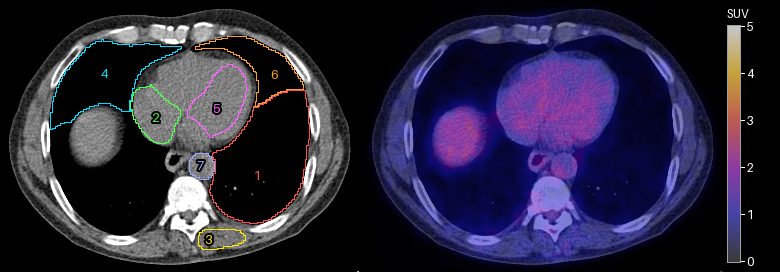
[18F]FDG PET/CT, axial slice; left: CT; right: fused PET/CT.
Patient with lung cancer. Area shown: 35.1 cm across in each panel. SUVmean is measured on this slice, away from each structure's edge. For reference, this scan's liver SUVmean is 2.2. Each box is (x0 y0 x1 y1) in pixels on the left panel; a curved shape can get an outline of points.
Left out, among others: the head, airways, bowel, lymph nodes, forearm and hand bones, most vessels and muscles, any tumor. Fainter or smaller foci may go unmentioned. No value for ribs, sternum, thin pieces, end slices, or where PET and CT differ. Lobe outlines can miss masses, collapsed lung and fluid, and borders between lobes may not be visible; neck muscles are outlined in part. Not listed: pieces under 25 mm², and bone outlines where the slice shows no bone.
The slice passes through the chest.
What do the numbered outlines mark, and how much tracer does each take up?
1: left lower lobe, SUVmean about 0.5, well below the liver
2: right atrium, SUVmean about 1.6, below the liver
3: left deep back muscles, SUVmean about 1.0
4: right middle lobe, SUVmean about 0.4, well below the liver
5: left ventricle, SUVmean about 1.7, below the liver
6: left upper lobe, SUVmean about 0.4, well below the liver
7: aorta, SUVmean about 1.4, below the liver
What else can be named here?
Right lower lobe: (50 112 172 234); SUVmean about 0.6, well below the liver
Myocardium: outline 221,58 238,58 249,67 254,78 254,102 245,126 231,139 213,143 210,138 228,130 244,105 247,84 242,70 232,63 222,65 211,76 205,89 189,103 186,114 182,112 181,104 192,84; SUVmean about 1.4, below the liver
Left atrium: (179 118 208 143); SUVmean about 1.6, below the liver
Right ventricle: (152 52 220 106); SUVmean about 1.6, below the liver
Right deep back muscles: (138 232 188 254); SUVmean about 0.9
Sternum: (159 26 186 43)
Vertebrae (parts of two levels): (169 176 206 212) and (193 212 206 220) and (173 217 181 222) and outline 204,218 208,218 208,223 195,232 192,240 181,229 170,228 172,221 191,226 196,221
Right ribs: outline 75,47 74,51 78,54 61,73 60,79 52,88 50,84 56,69 and (42 123 49 157) and outline 52,180 57,181 78,223 67,214 56,199 52,188 and (161 206 171 223) and (106 237 137 243)
Left ribs: (286 52 309 82) and (309 106 318 140) and (303 158 314 195) and (250 215 286 231)